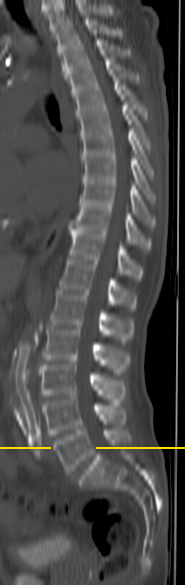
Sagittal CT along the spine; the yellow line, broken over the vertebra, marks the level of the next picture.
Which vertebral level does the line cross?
Level: L5.
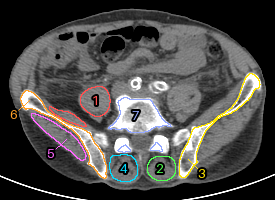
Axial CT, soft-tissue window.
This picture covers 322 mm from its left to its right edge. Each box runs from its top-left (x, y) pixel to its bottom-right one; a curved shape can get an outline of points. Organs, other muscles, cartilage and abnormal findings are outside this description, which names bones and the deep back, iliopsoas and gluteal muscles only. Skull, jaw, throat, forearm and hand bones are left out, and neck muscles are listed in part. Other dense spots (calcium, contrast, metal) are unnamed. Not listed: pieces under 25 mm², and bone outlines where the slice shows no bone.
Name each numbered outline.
1: right psoas and iliacus
2: left deep back muscles
3: left ilium
4: right deep back muscles
5: right gluteus medius
6: right ilium
7: L5 vertebra
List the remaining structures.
Sacrum: (174, 129) to (189, 144) and (94, 134) to (105, 143)
Left gluteus medius: outline (253, 97) (258, 99) (257, 106) (239, 131) (215, 154) (203, 158) (200, 150) (210, 130) (240, 110)
Left psoas: (167, 83) to (198, 117)
Left iliacus: outline (236, 86) (239, 86) (238, 93) (230, 106) (202, 123) (193, 123)